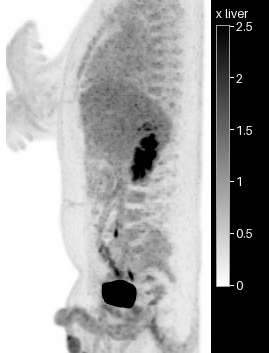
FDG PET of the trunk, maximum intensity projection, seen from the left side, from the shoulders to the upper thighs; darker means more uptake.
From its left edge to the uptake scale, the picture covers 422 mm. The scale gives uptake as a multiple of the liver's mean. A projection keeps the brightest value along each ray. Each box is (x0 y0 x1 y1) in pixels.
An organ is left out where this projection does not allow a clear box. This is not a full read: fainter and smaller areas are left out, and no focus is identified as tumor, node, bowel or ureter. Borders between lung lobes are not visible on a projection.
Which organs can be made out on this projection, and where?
The liver is at (72 75 172 171), around 1.2 on the scale as projected. The bladder is at (100 277 137 308), peak above the display maximum of 2.5 x liver. Kidney region (124 126 163 189): peak above the display maximum of 2.5 x liver.
Further areas of uptake project over the abdomen or pelvis at (128 271 133 280) and (114 268 119 276); brightest of these: peak above the display maximum of 2.5 x liver.